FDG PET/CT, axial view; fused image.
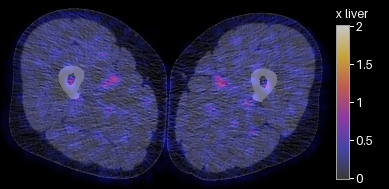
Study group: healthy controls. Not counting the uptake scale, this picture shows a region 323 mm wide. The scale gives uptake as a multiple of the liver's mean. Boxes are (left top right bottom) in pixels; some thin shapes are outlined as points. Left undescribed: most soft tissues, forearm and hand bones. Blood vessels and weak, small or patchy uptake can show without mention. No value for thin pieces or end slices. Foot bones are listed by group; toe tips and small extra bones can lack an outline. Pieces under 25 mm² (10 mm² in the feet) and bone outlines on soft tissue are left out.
The slice passes through the thighs.
[{"structure": "left femur", "location": "(251 68 276 101)", "uptake": "mean uptake 0.2 times the liver's"}, {"structure": "right femur", "location": "(58 65 83 98)", "uptake": "mean uptake 0.3 times the liver's"}]